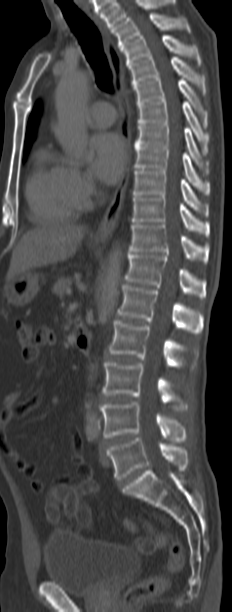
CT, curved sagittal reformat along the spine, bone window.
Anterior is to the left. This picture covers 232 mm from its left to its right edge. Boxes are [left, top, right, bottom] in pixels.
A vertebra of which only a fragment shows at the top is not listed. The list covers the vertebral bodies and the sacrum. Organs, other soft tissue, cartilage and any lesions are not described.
The vertebral bodies shown are:
T1: [103, 5, 124, 25]
T2: [114, 21, 136, 42]
T3: [125, 39, 147, 61]
T4: [131, 60, 157, 80]
T5: [136, 81, 163, 101]
T6: [139, 102, 167, 122]
T7: [139, 126, 169, 146]
T8: [136, 147, 167, 167]
T9: [135, 171, 166, 194]
T10: [134, 198, 164, 221]
T11: [132, 225, 167, 251]
T12: [127, 255, 166, 284]
L1: [120, 286, 157, 317]
L2: [110, 322, 147, 355]
L3: [104, 363, 142, 394]
L4: [102, 404, 138, 436]
L5: [109, 440, 146, 477]
Sacrum and coccyx: [122, 468, 206, 602]